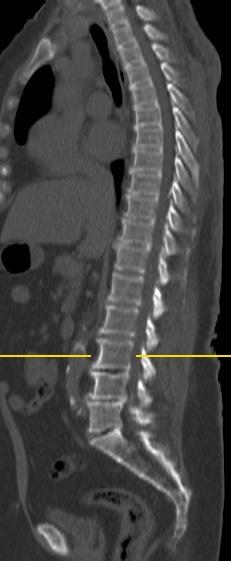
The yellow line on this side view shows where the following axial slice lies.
The slice is at L3.
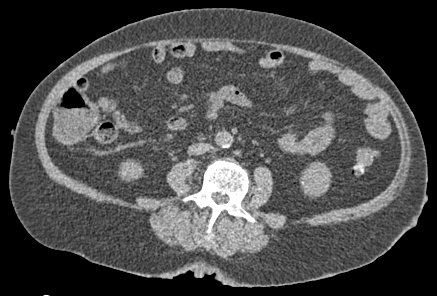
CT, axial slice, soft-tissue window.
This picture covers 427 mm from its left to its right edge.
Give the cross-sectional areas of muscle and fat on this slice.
Visceral fat: 308 cm², mean density -103 HU
Subcutaneous fat: 291 cm²
Skeletal muscle: 114 cm², mean density 18 HU